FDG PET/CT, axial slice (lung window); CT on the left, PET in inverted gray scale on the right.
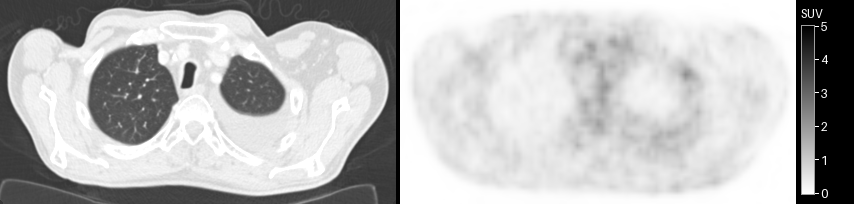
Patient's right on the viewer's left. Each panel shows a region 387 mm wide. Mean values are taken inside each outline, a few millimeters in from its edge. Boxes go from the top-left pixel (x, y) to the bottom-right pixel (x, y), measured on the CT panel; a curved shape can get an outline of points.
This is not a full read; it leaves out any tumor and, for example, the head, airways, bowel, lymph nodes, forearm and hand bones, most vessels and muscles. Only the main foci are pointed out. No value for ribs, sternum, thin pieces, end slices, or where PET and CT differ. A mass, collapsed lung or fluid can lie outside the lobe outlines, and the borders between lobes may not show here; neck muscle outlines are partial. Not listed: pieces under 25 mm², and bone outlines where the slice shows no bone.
Chest.
Left upper lobe (220, 56) to (284, 116): SUVmean about 0.4. The right upper lobe is at (88, 43) to (178, 144), SUVmean about 0.3. Left deep back muscles, (194, 145) to (225, 169), SUVmean about 0.7. Right deep back muscles, (153, 143) to (185, 167), SUVmean about 0.6. The left clavicle is at (222, 41) to (229, 49). The left scapula is at outline (342, 98) (347, 100) (349, 107) (335, 117) (333, 131) (320, 154) (323, 170) (309, 175) (304, 168) (289, 168) (271, 177) (274, 167) (294, 165) (319, 148) (332, 125) (332, 105), SUVmean about 0.7. Right scapula outline (43, 86) (55, 94) (54, 120) (62, 139) (81, 154) (102, 159) (106, 166) (71, 153) (66, 156) (64, 167) (52, 161) (55, 134) (49, 120) (49, 105) (40, 96): SUVmean about 0.6. Sternum at (161, 21) to (227, 41). The vertebrae (parts of two levels) are at (177, 96) to (212, 122) and outline (182, 120) (185, 122) (184, 130) (187, 138) (182, 136) (173, 143) (169, 150) (162, 149) (163, 142) (177, 130) and (199, 125) to (222, 153), SUVmean about 1.3. The right ribs are at (126, 33) to (141, 44) and (83, 50) to (102, 75) and (77, 103) to (90, 129) and outline (175, 115) (161, 143) (147, 152) (132, 158) (120, 158) (105, 149) (109, 145) (141, 145) (155, 137). Left ribs at (243, 45) to (272, 69) and (291, 91) to (301, 113) and outline (213, 120) (234, 145) (260, 159) (261, 162) (251, 164) (228, 152) (213, 127) and (279, 134) to (295, 150).